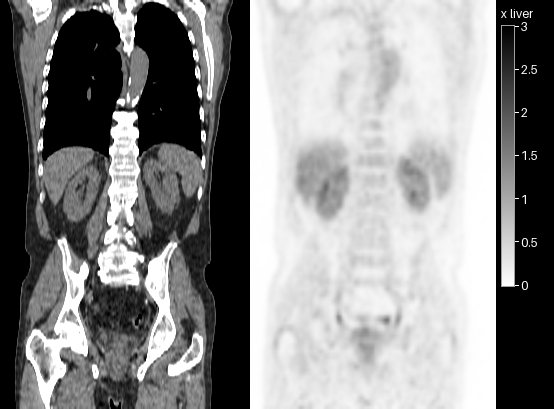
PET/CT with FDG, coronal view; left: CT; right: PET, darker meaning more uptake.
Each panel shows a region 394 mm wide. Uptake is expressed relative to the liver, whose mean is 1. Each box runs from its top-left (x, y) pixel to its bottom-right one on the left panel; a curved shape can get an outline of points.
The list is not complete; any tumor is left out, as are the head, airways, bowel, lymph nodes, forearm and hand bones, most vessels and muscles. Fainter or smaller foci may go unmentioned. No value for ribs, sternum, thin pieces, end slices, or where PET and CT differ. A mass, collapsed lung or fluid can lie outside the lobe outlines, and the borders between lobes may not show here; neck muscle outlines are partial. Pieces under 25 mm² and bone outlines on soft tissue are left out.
The plane lies in the back part of the trunk.
Outlined structures:
- Left kidney: (143, 159) to (179, 214); about 1.1 x liver
- Right kidney: (63, 165) to (99, 221); about 1.2 x liver
- Liver: (45, 147) to (93, 205); mean uptake on this slice 1.1 times the whole liver's mean
- Lower lobe of the left lung: (138, 59) to (201, 155); about 0.2 x liver
- Lower lobe of the right lung: (42, 56) to (121, 158); about 0.2 x liver
- Middle lobe of the right lung: (47, 69) to (82, 93); about 0.2 x liver
- Upper lobe of the left lung: (134, 3) to (192, 61); about 0.2 x liver
- Upper lobe of the right lung: (50, 9) to (118, 71); about 0.2 x liver
- Spleen: (158, 144) to (201, 196); about 0.8 x liver
- Aorta: (127, 47) to (148, 105); about 0.8 x liver
- Left gluteus maximus: (195, 303) to (203, 330)
- Left gluteus medius: (170, 250) to (196, 327); about 0.3 x liver
- Right gluteus medius: (27, 247) to (60, 333); about 0.4 x liver
- Left gluteus minimus: (174, 312) to (178, 321)
- Right gluteus minimus: outline (61, 290) (64, 293) (63, 302) (55, 324) (50, 330) (40, 330) (41, 325) (48, 321) (49, 315) (55, 308)
- Left psoas muscle: (138, 184) to (150, 236); about 0.3 x liver
- Right psoas muscle: (86, 184) to (107, 255); about 0.3 x liver
- Right iliacus muscle: (73, 256) to (77, 268)
- Left iliac bone, acetabulum and ischium: outline (171, 240) (176, 246) (168, 262) (167, 296) (169, 314) (175, 328) (175, 336) (170, 346) (147, 365) (142, 380) (138, 380) (137, 368) (138, 365) (143, 365) (146, 361) (149, 340) (160, 311) (158, 303) (152, 296) (155, 259) (162, 255); about 0.4 x liver
- Right iliac bone and acetabulum: (55, 237) to (87, 355); about 0.4 x liver
- Right ischiopubic ramus: (92, 365) to (98, 377)
- Sacrum: (101, 272) to (138, 283) and (146, 262) to (154, 292); about 0.4 x liver
- Left femur: (168, 334) to (203, 377); about 0.2 x liver
- Right femur: (26, 328) to (76, 408); about 0.3 x liver
- Right humerus: (26, 0) to (50, 5)
- Left scapula: outline (183, 0) (202, 0) (205, 9) (204, 27) (211, 44) (213, 59) (210, 99) (206, 96) (208, 69) (201, 22) (197, 12) (193, 11); about 0.4 x liver
- Right scapula: (32, 0) to (51, 24); about 0.4 x liver
- Vertebrae (parts of 12 levels): (110, 0) to (117, 2) and (126, 0) to (130, 2) and (111, 0) to (141, 24) and (117, 22) to (134, 36) and (122, 34) to (134, 49) and (116, 119) to (133, 133) and (111, 134) to (137, 152) and (109, 153) to (138, 171) and (109, 172) to (137, 189) and (108, 190) to (135, 208) and (108, 212) to (118, 230) and (126, 212) to (132, 224) and (104, 231) to (126, 249) and (124, 231) to (134, 243) and (98, 253) to (142, 274); about 0.6 x liver
- Right ribs: (103, 3) to (110, 11) and (62, 9) to (74, 21) and (51, 31) to (56, 43) and (47, 50) to (51, 61) and (44, 66) to (48, 77) and (42, 81) to (47, 93) and (42, 97) to (47, 108) and (40, 119) to (44, 127) and (38, 140) to (41, 152) and (39, 165) to (41, 174) and (40, 194) to (43, 202)
- Left ribs: (143, 0) to (167, 5) and (179, 12) to (186, 24) and (189, 31) to (194, 43) and (193, 50) to (197, 61) and (195, 69) to (200, 80) and (198, 87) to (201, 96) and (199, 109) to (203, 121) and (201, 131) to (205, 143) and (202, 156) to (204, 168) and (198, 187) to (201, 199)